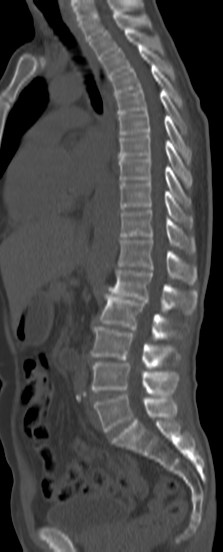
CT, side view through the middle of the spine, bone window.
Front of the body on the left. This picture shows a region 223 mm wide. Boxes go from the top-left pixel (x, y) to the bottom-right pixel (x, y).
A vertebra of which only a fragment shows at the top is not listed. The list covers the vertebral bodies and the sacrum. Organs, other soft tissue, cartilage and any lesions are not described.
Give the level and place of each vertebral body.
Vertebral bodies, top to bottom:
T1: (75, 0) to (95, 17) (only partly shown)
T2: (81, 18) to (101, 36)
T3: (91, 35) to (114, 55)
T4: (103, 52) to (126, 73)
T5: (112, 72) to (139, 92)
T6: (117, 93) to (145, 113)
T7: (120, 114) to (148, 134)
T8: (120, 138) to (150, 155)
T9: (120, 159) to (150, 179)
T10: (120, 184) to (151, 206)
T11: (121, 211) to (153, 236)
T12: (120, 240) to (151, 266)
L1: (114, 270) to (150, 299)
L2: (102, 297) to (142, 326)
L3: (93, 327) to (131, 356)
L4: (93, 363) to (128, 389)
L5: (96, 396) to (130, 428)
Sacrum and coccyx: (111, 417) to (203, 542)